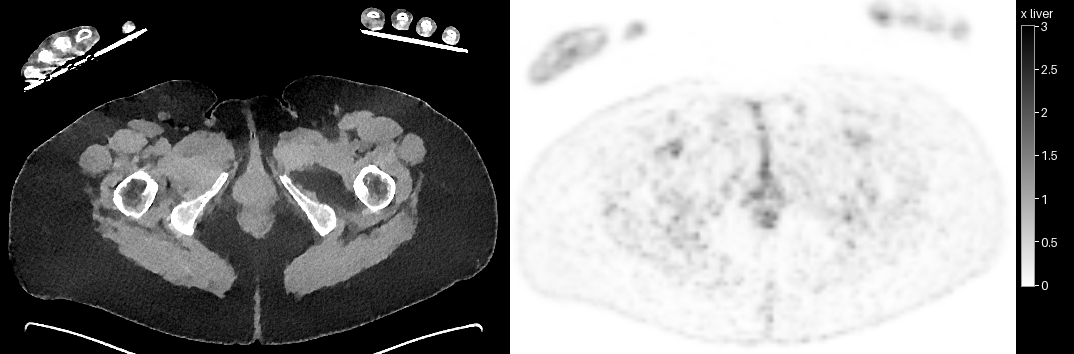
PET/CT with FDG, axial slice; CT on the left, PET in inverted gray scale on the right.
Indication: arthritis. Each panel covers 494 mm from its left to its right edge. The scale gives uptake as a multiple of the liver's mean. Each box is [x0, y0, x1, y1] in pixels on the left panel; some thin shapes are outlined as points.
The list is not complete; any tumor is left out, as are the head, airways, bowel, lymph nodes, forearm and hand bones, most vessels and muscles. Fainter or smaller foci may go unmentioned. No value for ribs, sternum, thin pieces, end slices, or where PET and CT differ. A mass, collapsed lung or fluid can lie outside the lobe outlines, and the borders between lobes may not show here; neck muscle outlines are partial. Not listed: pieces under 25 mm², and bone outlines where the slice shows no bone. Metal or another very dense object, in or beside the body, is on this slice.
Pelvis.
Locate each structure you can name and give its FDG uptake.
Left gluteus maximus [288, 213, 412, 294]: about 0.2 x liver. Right gluteus maximus [102, 219, 232, 289]: about 0.3 x liver. The left ischiopubic ramus and ischium are at outline 283,175 290,178 304,197 331,208 336,224 328,233 321,234 314,227 281,182, about 0.4 x liver. Right ischiopubic ramus and ischium outline 221,174 227,175 225,181 197,214 191,233 178,231 171,222 172,211 208,191: about 0.4 x liver. Left femur, [354, 165, 396, 211], about 0.2 x liver. Right femur, [114, 169, 157, 217], about 0.2 x liver.